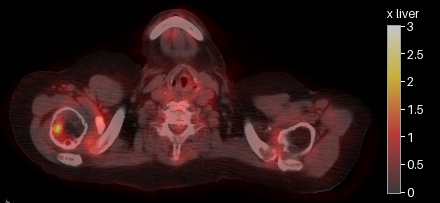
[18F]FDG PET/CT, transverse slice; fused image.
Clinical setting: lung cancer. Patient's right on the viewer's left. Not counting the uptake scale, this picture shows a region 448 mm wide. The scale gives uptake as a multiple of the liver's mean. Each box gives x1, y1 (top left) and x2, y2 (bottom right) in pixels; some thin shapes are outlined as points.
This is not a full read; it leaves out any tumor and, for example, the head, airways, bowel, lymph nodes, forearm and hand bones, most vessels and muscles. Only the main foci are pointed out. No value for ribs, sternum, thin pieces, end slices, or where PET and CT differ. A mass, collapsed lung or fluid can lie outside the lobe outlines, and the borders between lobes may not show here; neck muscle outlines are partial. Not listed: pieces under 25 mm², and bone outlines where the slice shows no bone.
Level of the lower cervical spine.
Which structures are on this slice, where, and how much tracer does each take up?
Anatomy and uptake:
- Left deep back muscles (part): x1=182 y1=136 x2=203 y2=156; mean uptake 0.5 times the liver's
- Right deep back muscles (part): x1=147 y1=135 x2=169 y2=154; mean uptake 0.3 times the liver's
- Left clavicle: x1=247 y1=126 x2=276 y2=159; mean uptake 0.4 times the liver's
- Right clavicle: x1=90 y1=112 x2=121 y2=153; mean uptake 0.6 times the liver's
- Left humerus: x1=279 y1=122 x2=314 y2=157; mean uptake 0.3 times the liver's
- Right humerus: x1=50 y1=107 x2=86 y2=149; mean uptake 0.5 times the liver's away from the focus
- Left scapula: x1=277 y1=151 x2=301 y2=169
- Right scapula: x1=58 y1=152 x2=80 y2=165 and x1=96 y1=118 x2=104 y2=135
- Cervical vertebrae (parts of two levels): x1=161 y1=102 x2=198 y2=120 and outline 167,118 174,121 187,119 190,123 203,125 183,140 176,159 172,158 172,141 166,135 160,135 151,124 158,121 164,123; mean uptake 0.7 times the liver's
Focal uptake in the right humerus, at x1=55 y1=126 x2=59 y2=131: peak uptake 2.4 times the liver's mean.